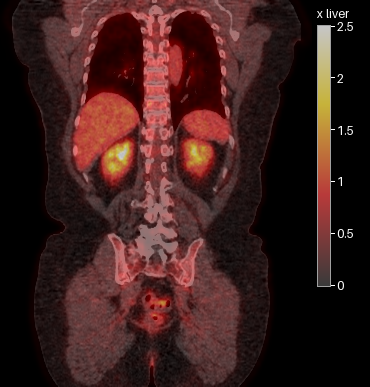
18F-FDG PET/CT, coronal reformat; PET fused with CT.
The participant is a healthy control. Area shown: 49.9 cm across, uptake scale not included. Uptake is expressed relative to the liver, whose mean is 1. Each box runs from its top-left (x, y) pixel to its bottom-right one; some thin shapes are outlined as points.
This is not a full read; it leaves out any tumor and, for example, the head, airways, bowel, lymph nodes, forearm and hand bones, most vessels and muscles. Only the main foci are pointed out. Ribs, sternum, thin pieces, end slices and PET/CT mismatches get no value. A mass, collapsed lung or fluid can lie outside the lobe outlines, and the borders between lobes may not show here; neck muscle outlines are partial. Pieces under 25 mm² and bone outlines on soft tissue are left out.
The plane lies in the back part of the trunk.
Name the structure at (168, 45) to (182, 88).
Aorta, about 0.8 x liver.
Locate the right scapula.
Outline (83, 7) (86, 7) (86, 8) (82, 12) (82, 25) (81, 28) (77, 36) (73, 36) (71, 33) (71, 29) (74, 26) (79, 26) (80, 25) (81, 22) (81, 13) and (91, 0) to (96, 2).
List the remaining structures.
Right gluteus maximus: (66, 265) to (128, 382); about 0.3 x liver
Upper lobe of the right lung: (94, 15) to (140, 52); about 0.3 x liver
Lower lobe of the left lung: (169, 31) to (224, 129); about 0.4 x liver
Left paraspinal muscles: (172, 207) to (196, 236) and (158, 0) to (170, 9); about 0.2 x liver
Right gluteus medius: (94, 237) to (114, 286); about 0.3 x liver
Vertebrae (parts of 17 levels): (152, 0) to (156, 2) and (148, 4) to (162, 14) and (141, 15) to (153, 22) and (158, 15) to (168, 22) and (147, 25) to (151, 36) and (160, 25) to (163, 36) and (147, 41) to (153, 53) and (157, 43) to (163, 55) and (145, 56) to (163, 68) and (145, 70) to (164, 83) and (145, 85) to (165, 97) and (145, 98) to (166, 112) and (146, 113) to (166, 127) and (145, 128) to (154, 141) and (157, 128) to (167, 140) and (143, 145) to (151, 159) and (160, 145) to (167, 154) and (145, 160) to (152, 173) and (161, 163) to (165, 171) and (160, 179) to (171, 204) and (145, 182) to (152, 191) and (131, 193) to (173, 222) and (144, 213) to (147, 219) and (169, 213) to (175, 222) and (140, 220) to (171, 238) and outline (139, 229) (142, 229) (144, 232) (143, 239) (146, 236) (149, 239) (158, 235) (162, 242) (173, 242) (172, 248) (170, 251) (167, 251) (163, 245) (157, 242) (156, 244) (144, 245) (139, 238) (141, 234) and (172, 232) to (176, 236); about 0.7 x liver
Right ribs: (133, 13) to (139, 18) and (96, 18) to (105, 25) and (141, 28) to (145, 33) and (91, 31) to (96, 37) and (143, 40) to (146, 47) and (88, 44) to (93, 50) and (143, 51) to (146, 59) and (84, 57) to (89, 66) and (144, 67) to (145, 72) and (83, 73) to (86, 84) and (80, 94) to (84, 106) and (143, 111) to (145, 116) and (75, 116) to (79, 127) and (73, 147) to (76, 154) and (83, 174) to (87, 181)
Sacrum: (127, 242) to (181, 282); about 0.5 x liver
Right paraspinal muscles: (124, 215) to (139, 235) and (136, 0) to (150, 9)
Left ribs: (171, 9) to (181, 17) and (202, 10) to (210, 18) and (212, 23) to (218, 30) and (165, 26) to (170, 33) and (216, 37) to (221, 44) and (163, 40) to (168, 46) and (219, 50) to (224, 59) and (164, 53) to (167, 61) and (165, 66) to (167, 74) and (221, 66) to (225, 75) and (221, 85) to (225, 96) and (225, 107) to (229, 118) and (167, 108) to (170, 118) and (168, 128) to (171, 135) and (230, 136) to (234, 147) and (169, 147) to (171, 154) and (223, 169) to (227, 178) and (213, 188) to (217, 191)
Right psoas muscle: (133, 170) to (142, 195)
Liver: (76, 94) to (137, 172); here 1.0 times the whole liver's mean
Spleen: (183, 111) to (229, 146); about 0.9 x liver
Right kidney: (101, 142) to (132, 179); about 1.6 x liver
Left kidney: (183, 139) to (212, 175); about 1.4 x liver
Lower lobe of the right lung: (85, 43) to (142, 119); about 0.3 x liver
Upper lobe of the left lung: (172, 13) to (218, 56); about 0.3 x liver
Left iliac bone: (180, 237) to (203, 286); about 0.6 x liver
Left gluteus maximus: (179, 273) to (237, 379); about 0.3 x liver
Left scapula: outline (214, 0) (217, 0) (218, 3) (230, 13) (231, 27) (237, 32) (237, 39) (233, 40) (230, 34) (230, 18) (228, 13) (224, 9) (219, 8)
Left gluteus medius: (195, 245) to (215, 283); about 0.3 x liver
Right iliac bone: (107, 233) to (128, 283); about 0.6 x liver
Increased uptake in or close to the left kidney lies at (192, 148) to (195, 154); up to 2.2 x liver. Increased uptake in or close to the right kidney lies at (117, 147) to (126, 159); peak above the display maximum of 2.5 x liver.